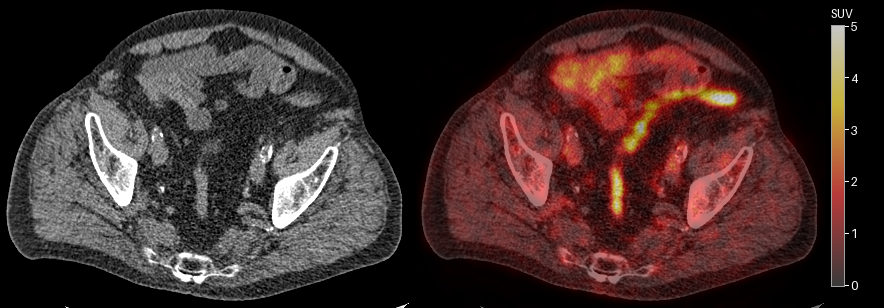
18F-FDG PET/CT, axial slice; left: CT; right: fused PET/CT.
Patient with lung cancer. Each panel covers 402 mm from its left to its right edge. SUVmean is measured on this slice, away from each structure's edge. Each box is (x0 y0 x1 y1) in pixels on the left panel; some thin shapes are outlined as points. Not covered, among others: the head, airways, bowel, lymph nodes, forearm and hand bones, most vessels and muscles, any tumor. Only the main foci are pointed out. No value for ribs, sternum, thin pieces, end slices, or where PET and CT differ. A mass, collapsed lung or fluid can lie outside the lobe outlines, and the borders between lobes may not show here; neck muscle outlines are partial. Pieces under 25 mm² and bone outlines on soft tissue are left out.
Pelvis.
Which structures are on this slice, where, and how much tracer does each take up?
Left iliac artery: (260 141 273 160). The right external iliac artery is at (151 126 162 140). Left external iliac vein (250 155 266 182): SUVmean 1.8. Right iliac vein, (151 141 167 163), SUVmean 1.6. The left gluteus maximus is at (240 232 367 280), SUVmean 0.7. Right gluteus maximus (33 198 145 268): SUVmean 0.7. Left gluteus medius, (288 164 384 236), SUVmean 0.8. Right gluteus medius (31 118 112 216): SUVmean 0.8. Left gluteus minimus, outline 347,148 356,149 363,155 363,162 323,207 307,214 327,187 340,155, SUVmean 0.6. Right gluteus minimus outline 71,111 78,111 81,115 85,151 104,191 94,187 77,165 71,150 68,122: SUVmean 0.6. Left iliopsoas (274 128 336 174): SUVmean 0.9. Right iliopsoas, (90 97 145 156), SUVmean 0.9. Left hip bone (273 146 336 227): SUVmean 1.3. Right hip bone (85 112 136 205): SUVmean 1.3. The sacrum is at (145 249 238 282), SUVmean 0.8.
There is also increased uptake at (295 93 319 103), (222 122 228 133), (200 177 204 195) and (200 200 203 208) (brightest of these: peak above SUV 5, the top of the scale), outside the named organs.